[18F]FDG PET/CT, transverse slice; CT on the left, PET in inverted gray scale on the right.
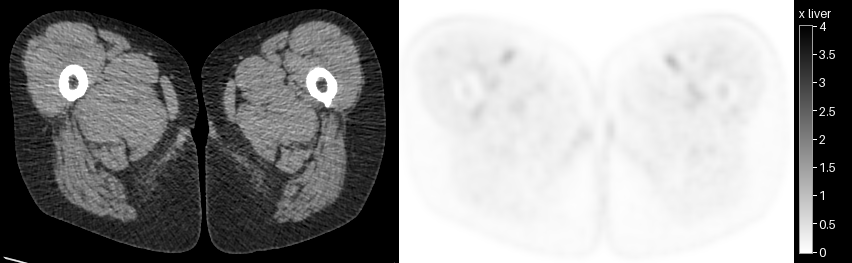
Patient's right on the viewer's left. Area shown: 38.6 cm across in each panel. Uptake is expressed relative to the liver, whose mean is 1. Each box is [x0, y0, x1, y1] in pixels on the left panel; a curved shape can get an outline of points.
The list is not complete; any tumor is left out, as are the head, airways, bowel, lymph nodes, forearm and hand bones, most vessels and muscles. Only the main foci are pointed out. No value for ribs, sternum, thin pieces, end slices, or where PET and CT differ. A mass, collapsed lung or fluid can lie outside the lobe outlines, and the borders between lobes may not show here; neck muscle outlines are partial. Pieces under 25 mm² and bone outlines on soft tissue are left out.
Upper thighs.
| Structure | Location | Uptake |
|---|---|---|
| left gluteus maximus | [283, 129, 342, 217] | mean uptake 0.2 times the liver's |
| right gluteus maximus | [58, 135, 129, 216] | mean uptake 0.2 times the liver's |
| left femur | [306, 66, 336, 106] | mean uptake 0.3 times the liver's |
| right femur | [59, 64, 87, 101] | mean uptake 0.3 times the liver's |